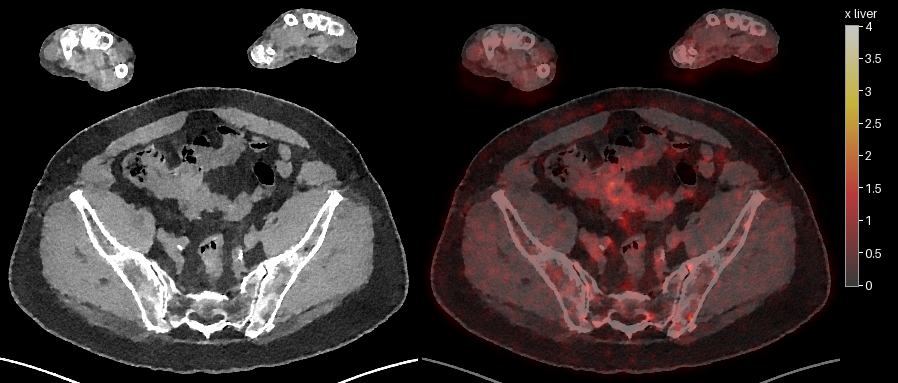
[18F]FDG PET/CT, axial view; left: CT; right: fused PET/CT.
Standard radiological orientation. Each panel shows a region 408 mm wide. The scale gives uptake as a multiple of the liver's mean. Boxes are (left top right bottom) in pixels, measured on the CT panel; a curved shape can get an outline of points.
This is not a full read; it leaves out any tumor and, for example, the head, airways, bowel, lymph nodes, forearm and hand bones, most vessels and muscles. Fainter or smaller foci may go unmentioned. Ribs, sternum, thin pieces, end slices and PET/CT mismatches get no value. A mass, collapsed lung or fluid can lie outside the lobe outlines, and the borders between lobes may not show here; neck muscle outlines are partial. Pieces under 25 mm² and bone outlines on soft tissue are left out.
The slice passes through the pelvis.
Left iliac artery: (254 230 260 237). Right iliac artery: (157 230 166 240). Left iliac vein: (244 232 256 249). The right iliac vein is at (164 237 176 251). Left deep back muscles at (217 332 236 343). The right deep back muscles are at (176 329 198 343), mean uptake 0.3 times the liver's. Left gluteus maximus, outline 328,303 335,305 324,316 300,330 289,333 281,331 284,324, mean uptake 0.2 times the liver's. The right gluteus maximus is at outline 65,301 87,307 116,323 138,327 144,332 144,337 133,339 94,325 77,316, mean uptake 0.2 times the liver's. The left gluteus medius is at (282 210 369 313), mean uptake 0.3 times the liver's. Right gluteus medius, (42 212 135 316), mean uptake 0.4 times the liver's. Left gluteus minimus, outline 341,203 352,209 346,228 332,253 320,265 307,268 308,261 324,242 333,210, mean uptake 0.3 times the liver's. Right gluteus minimus outline 65,206 75,210 87,239 112,269 112,279 107,279 77,251 62,214: mean uptake 0.3 times the liver's. The left iliopsoas is at (262 187 329 254), mean uptake 0.3 times the liver's. Right iliopsoas (88 190 153 249): mean uptake 0.3 times the liver's. The left ilium is at outline 332,191 337,191 342,198 331,214 322,244 285,292 271,322 273,328 251,339 246,331 251,325 258,291 266,276 266,263 303,236, mean uptake 0.5 times the liver's. The right ilium is at outline 76,189 81,191 111,235 150,263 162,286 161,319 165,331 152,330 143,324 136,297 94,247 82,214 71,199, mean uptake 0.5 times the liver's. Sacrum, (154 266 264 337), mean uptake 0.5 times the liver's.